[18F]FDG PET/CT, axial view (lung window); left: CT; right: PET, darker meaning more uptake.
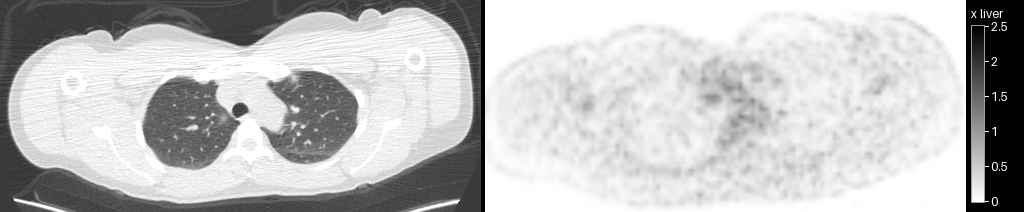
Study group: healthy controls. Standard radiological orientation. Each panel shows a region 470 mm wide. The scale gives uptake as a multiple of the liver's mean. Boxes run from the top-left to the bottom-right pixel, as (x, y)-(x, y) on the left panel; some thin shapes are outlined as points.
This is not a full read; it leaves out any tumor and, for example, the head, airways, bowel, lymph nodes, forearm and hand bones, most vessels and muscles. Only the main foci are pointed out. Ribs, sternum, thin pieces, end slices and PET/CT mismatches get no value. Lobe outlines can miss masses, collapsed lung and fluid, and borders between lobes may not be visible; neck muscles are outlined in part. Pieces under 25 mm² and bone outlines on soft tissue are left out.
Thoracic level.
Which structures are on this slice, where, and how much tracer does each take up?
Anatomy and uptake:
Lower lobe of the left lung: (280, 154)-(328, 163)
Upper lobe of the left lung: (263, 72)-(358, 156); about 0.2 x liver
Upper lobe of the right lung: (144, 80)-(239, 170); about 0.2 x liver
Aorta: (246, 88)-(278, 123)
Left paraspinal muscles: (253, 158)-(280, 178); about 0.4 x liver
Right paraspinal muscles: (219, 158)-(246, 178); about 0.3 x liver
Left humerus: (404, 47)-(425, 70); about 0.2 x liver
Right humerus: (61, 70)-(86, 95); about 0.3 x liver
Left scapula: outline (398, 118) (399, 123) (384, 135) (378, 149) (371, 158) (351, 173) (353, 168) (363, 163) (374, 151) (385, 123) (388, 120)
Right scapula: outline (95, 126) (106, 126) (120, 157) (133, 168) (148, 175) (153, 182) (151, 183) (123, 163) (115, 154) (110, 143) (94, 132)
Sternum: (218, 57)-(274, 76)
Vertebra: outline (245, 119) (252, 119) (257, 124) (261, 145) (271, 150) (272, 158) (262, 154) (249, 162) (240, 154) (224, 157) (238, 145) (239, 127); about 0.8 x liver
Right ribs: (195, 69)-(208, 80) and (161, 72)-(177, 83) and (138, 124)-(143, 146) and (147, 156)-(164, 171)
Left ribs: (282, 66)-(289, 75) and (313, 66)-(328, 72) and (355, 90)-(363, 106) and (355, 119)-(365, 137)